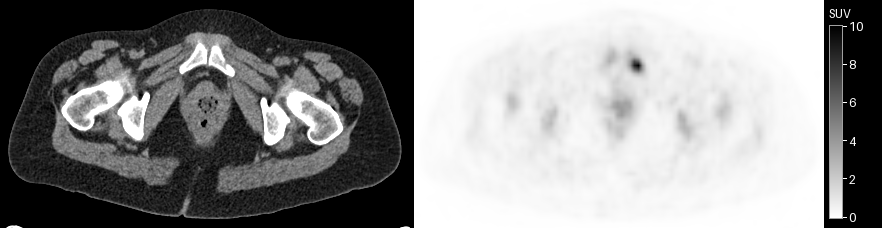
18F-FDG PET/CT, transverse slice; left: CT; right: PET, darker meaning more uptake.
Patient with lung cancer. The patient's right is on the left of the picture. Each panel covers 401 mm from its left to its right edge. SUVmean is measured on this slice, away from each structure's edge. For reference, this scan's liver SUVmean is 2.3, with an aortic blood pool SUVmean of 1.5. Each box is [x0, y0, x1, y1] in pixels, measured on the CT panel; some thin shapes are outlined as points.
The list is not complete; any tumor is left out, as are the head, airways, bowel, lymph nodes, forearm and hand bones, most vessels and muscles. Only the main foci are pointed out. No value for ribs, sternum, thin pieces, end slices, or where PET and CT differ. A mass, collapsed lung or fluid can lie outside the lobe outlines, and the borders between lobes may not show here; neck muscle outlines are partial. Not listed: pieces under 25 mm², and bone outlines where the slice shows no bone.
Pelvic level.
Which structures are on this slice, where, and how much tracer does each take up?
Right femoral artery: [130, 51, 135, 56]. Left gluteus maximus, [220, 143, 343, 193], mean SUV 0.6. Right gluteus maximus, [56, 129, 172, 182], mean SUV 0.6. Left iliopsoas muscle, [294, 67, 318, 91], mean SUV 0.7. Right iliopsoas muscle [97, 57, 122, 76]: mean SUV 0.7. Left acetabulum and ischium, [260, 98, 289, 145], mean SUV 1.9. The left pelvic bone is at [210, 44, 233, 76], no mean, as the focus overlaps it. Right acetabulum and ischium, [119, 92, 149, 139], mean SUV 1.8. Right pubis [179, 41, 206, 73]: mean SUV 2.5. Left femur [285, 87, 342, 144]: mean SUV 0.9. The right femur is at [62, 77, 125, 130], mean SUV 0.8.
Focal uptake over the left pubis, at [216, 58, 228, 72]: peak above the display maximum of SUV 10.